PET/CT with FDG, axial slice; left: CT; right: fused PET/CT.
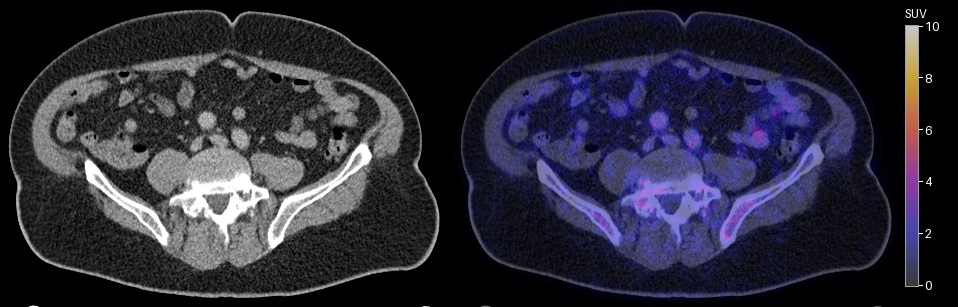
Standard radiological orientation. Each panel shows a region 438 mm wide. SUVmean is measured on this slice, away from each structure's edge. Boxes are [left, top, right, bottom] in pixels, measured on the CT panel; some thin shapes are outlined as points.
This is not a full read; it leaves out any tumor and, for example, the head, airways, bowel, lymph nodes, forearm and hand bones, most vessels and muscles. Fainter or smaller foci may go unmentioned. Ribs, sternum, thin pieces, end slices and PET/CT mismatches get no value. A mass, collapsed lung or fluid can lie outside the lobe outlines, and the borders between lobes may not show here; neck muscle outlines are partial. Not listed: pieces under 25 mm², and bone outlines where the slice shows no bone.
Pelvic level.
| Structure | Location | Uptake |
|---|---|---|
| left iliac artery | [232, 129, 248, 150] | SUVmean about 2.4 |
| right common iliac artery | [198, 112, 214, 128] | SUVmean about 2.4 |
| left common iliac vein | [211, 135, 228, 146] | - |
| right common iliac vein | [191, 138, 202, 151] | - |
| left deep back muscles | [232, 220, 264, 262] | SUVmean about 1.2 |
| right deep back muscles | [171, 218, 220, 265] | SUVmean about 1.2 |
| left gluteus medius | outline 360,169 367,172 367,182 361,199 350,211 299,233 289,231 292,220 300,212 322,200 | SUVmean about 0.9 |
| right gluteus medius | outline 89,189 100,192 130,212 147,227 148,233 138,233 112,219 98,208 | SUVmean about 0.8 |
| left psoas | [252, 154, 300, 186] | SUVmean about 1.1 |
| right psoas | [148, 151, 185, 191] | SUVmean about 1.0 |
| left ilium | outline 360,143 367,144 370,151 368,162 324,196 300,208 285,227 282,240 273,248 269,247 269,227 285,198 313,191 336,178 | SUVmean about 2.3 |
| right ilium | outline 88,158 118,194 148,207 157,215 168,234 167,245 163,245 131,211 89,182 84,170 84,161 | SUVmean about 2.0 |
| vertebra | outline 241,174 247,175 254,186 265,189 268,196 261,197 253,205 246,205 245,211 225,226 227,240 220,224 205,216 204,208 197,206 192,214 186,213 180,205 169,203 175,195 190,191 192,181 230,181 | SUVmean about 2.3 |